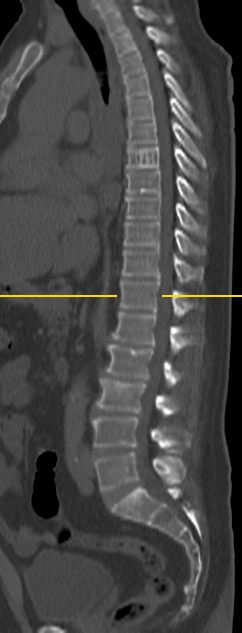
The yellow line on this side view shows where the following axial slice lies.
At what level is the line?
Level: T12.
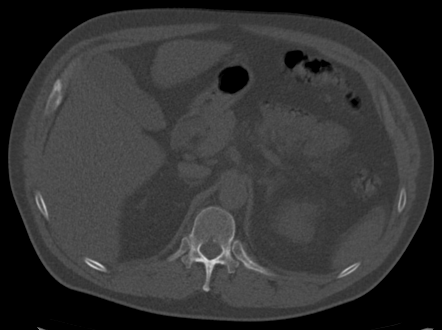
CT, axial slice, bone window.
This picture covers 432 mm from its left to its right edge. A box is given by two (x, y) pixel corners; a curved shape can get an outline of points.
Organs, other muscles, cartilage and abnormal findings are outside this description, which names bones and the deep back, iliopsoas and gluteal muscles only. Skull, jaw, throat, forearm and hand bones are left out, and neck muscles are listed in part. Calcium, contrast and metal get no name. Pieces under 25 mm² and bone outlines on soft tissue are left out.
| Structure | Location |
|---|---|
| T12 vertebra | (181, 206)-(237, 290) |
| left 10th rib | (398, 188)-(405, 211) |
| left 11th rib | (338, 262)-(359, 276) |
| left 12th rib | outline (235, 243) (240, 244) (245, 254) (253, 262) (274, 275) (266, 275) (247, 267) (233, 253) (232, 248) |
| right 9th rib | (46, 80)-(60, 110) |
| right 10th rib | (35, 191)-(46, 218) |
| right 11th rib | (84, 257)-(105, 271) |
| right 12th rib | (168, 238)-(189, 261) |
| left deep back muscles | (214, 269)-(316, 305) |
| right deep back muscles | (118, 263)-(202, 295) |